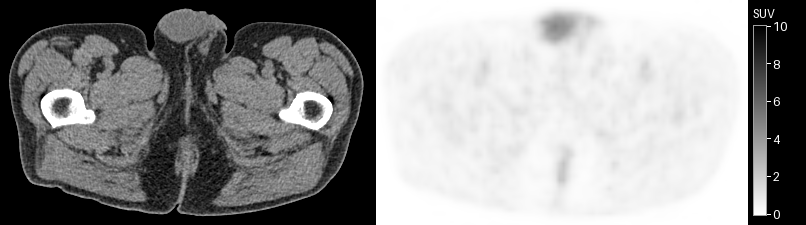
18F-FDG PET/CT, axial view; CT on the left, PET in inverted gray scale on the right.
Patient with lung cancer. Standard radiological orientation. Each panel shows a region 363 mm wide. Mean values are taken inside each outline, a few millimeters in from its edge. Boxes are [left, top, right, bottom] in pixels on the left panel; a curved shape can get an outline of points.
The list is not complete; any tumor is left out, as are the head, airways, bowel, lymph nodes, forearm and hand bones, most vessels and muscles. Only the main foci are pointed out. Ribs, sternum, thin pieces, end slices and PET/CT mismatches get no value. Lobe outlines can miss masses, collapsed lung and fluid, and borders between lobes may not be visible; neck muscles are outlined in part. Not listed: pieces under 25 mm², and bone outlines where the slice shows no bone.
Level of the upper thighs, below the pelvic bones.
Anatomy and uptake:
Left gluteus maximus: [221, 143, 325, 204]; SUVmean 0.5
Right gluteus maximus: [40, 139, 140, 198]; SUVmean 0.4
Left femur: [280, 91, 332, 129]; SUVmean 0.8
Right femur: [41, 89, 94, 126]; SUVmean 0.8
A focus of increased uptake lies in the region below the hip bones, near the midline, at [174, 21, 191, 32]; peak SUV 4.7 in this picture.